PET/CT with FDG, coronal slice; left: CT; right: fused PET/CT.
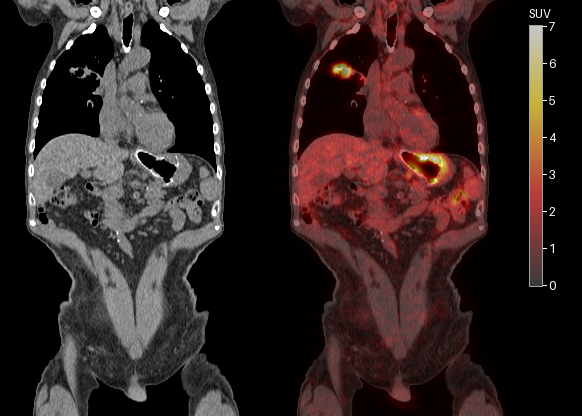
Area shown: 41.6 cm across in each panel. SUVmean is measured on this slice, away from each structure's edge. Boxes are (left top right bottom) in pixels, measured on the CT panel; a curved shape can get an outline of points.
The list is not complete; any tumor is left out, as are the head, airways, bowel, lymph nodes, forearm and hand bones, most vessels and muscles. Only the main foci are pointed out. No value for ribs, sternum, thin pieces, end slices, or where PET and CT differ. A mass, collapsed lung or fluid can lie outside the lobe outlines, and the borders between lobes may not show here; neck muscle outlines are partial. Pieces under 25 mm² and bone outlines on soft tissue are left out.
The plane lies in the middle of the trunk.
| Structure | Location | Uptake |
|---|---|---|
| gallbladder | (47 172 65 188) | mean SUV 1.4 |
| liver | (33 133 127 203) | mean SUV 2.0 |
| lower lobe of the left lung | (167 105 215 170) | mean SUV 0.2 |
| lower lobe of the right lung | (33 97 97 155) | mean SUV 0.3 |
| middle lobe of the right lung | (43 82 101 130) | mean SUV 0.3 |
| upper lobe of the left lung | (141 21 208 130) | mean SUV 0.3 |
| upper lobe of the right lung | (46 26 112 89) | mean SUV 0.4 |
| pancreas | (101 186 122 216) and (145 182 166 200) | mean SUV 1.5 |
| spleen | (198 165 213 200) | mean SUV 2.3 |
| stomach with its contents | (141 154 190 185) | mean SUV 3.3; within 1 cm of its outline or inside it: peak above the display maximum of SUV 7 |
| heart muscle | outline 151,111 164,112 174,124 174,138 164,149 146,147 135,134 136,127 141,136 151,144 163,144 167,141 169,136 167,122 159,115 151,113 | mean SUV 1.4 |
| right atrium | (99 103 130 136) | mean SUV 1.1 |
| left ventricle | (135 114 168 143) | mean SUV 1.5 |
| aorta | (120 49 150 74) and (120 96 138 117) and (116 230 131 254) | mean SUV 1.2 |
| IVC | (104 135 117 145) | - |
| portal or splenic vein | (80 169 89 177) | - |
| pulmonary artery | (121 73 146 93) | mean SUV 1.4 |
| left clavicle | (159 7 167 16) | - |
| right clavicle | (90 6 100 16) | - |
| right ribs | (83 24 94 33) and (66 41 72 48) and (50 60 54 70) and (41 79 44 87) and (37 96 41 106) and (33 118 37 126) and (29 139 34 151) and (29 165 32 175) and (29 193 34 203) | - |
| left ribs | (160 24 171 35) and (181 45 186 51) and (198 66 201 74) and (205 84 209 93) and (210 103 213 113) and (212 122 217 132) and (214 142 218 153) and (216 165 220 177) and (212 201 218 214) | - |
A focus of increased uptake lies in the right lung field, in or next to the upper lobe of the right lung, at (67 62 87 78); peak above the display maximum of SUV 7.